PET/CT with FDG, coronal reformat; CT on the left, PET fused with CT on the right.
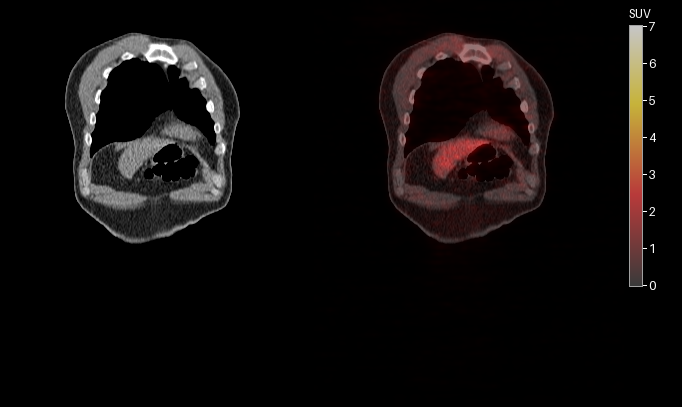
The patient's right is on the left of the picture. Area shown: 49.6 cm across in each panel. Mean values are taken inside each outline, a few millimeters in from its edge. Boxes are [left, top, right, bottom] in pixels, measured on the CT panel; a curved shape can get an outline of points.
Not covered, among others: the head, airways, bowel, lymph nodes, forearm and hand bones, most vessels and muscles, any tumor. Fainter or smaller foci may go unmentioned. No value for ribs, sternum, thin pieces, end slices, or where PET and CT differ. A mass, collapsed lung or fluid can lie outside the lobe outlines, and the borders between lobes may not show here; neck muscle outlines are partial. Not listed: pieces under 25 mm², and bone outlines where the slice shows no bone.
The plane lies in the front part of the trunk.
Liver, [117, 139, 170, 177], SUVmean 1.9. The right middle lobe is at [90, 98, 165, 155], SUVmean 0.2. The left upper lobe is at [168, 66, 214, 142], SUVmean 0.3. Right upper lobe [100, 58, 169, 108]: SUVmean 0.3. Stomach [151, 143, 183, 164]: SUVmean 0.5. The right ventricle is at [167, 122, 194, 138]. Sternum at [146, 43, 175, 63]. The right ribs are at [122, 53, 129, 59] and [104, 68, 109, 78] and [95, 90, 99, 102] and [90, 113, 95, 123] and [85, 133, 90, 143]. Left ribs: [201, 79, 205, 87] and [206, 101, 213, 112] and [214, 124, 219, 132] and [223, 144, 224, 149].